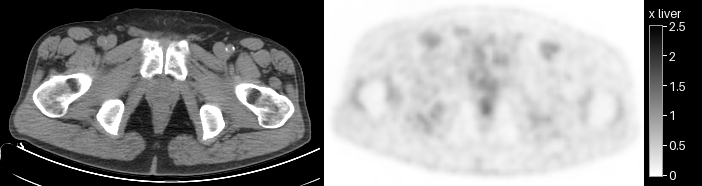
18F-FDG PET/CT, axial slice; CT on the left, PET in inverted gray scale on the right.
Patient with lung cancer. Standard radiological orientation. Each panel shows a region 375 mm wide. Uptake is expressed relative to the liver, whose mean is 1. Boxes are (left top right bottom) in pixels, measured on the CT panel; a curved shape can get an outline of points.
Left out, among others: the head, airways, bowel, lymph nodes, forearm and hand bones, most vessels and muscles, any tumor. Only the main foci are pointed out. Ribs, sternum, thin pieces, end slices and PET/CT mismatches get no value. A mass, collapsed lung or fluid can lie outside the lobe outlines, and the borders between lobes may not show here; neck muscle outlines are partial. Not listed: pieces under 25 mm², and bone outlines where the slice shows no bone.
The slice passes through the pelvis.
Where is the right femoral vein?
At (105 35 115 47).
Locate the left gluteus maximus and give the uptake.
At (170 125 300 164); mean uptake 0.2 times the liver's.
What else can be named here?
Right ischium: (97 100 123 134); mean uptake 0.7 times the liver's
Left femoral vein: (213 43 225 56)
Left ischium: (200 105 224 138); mean uptake 0.6 times the liver's
Left femoral artery: (226 44 233 52)
Right pubic bone: (140 39 162 77); mean uptake 0.7 times the liver's
Left iliopsoas: (237 54 260 79); mean uptake 0.2 times the liver's
Left femur: (235 82 293 127); mean uptake 0.2 times the liver's
Right gluteus maximus: (20 111 142 159); mean uptake 0.3 times the liver's
Left pubic bone: (165 41 187 79); mean uptake 0.6 times the liver's
Right femur: (33 72 92 116); mean uptake 0.3 times the liver's
Right femoral artery: (97 36 105 44)
Right iliopsoas: (69 44 95 66); mean uptake 0.3 times the liver's